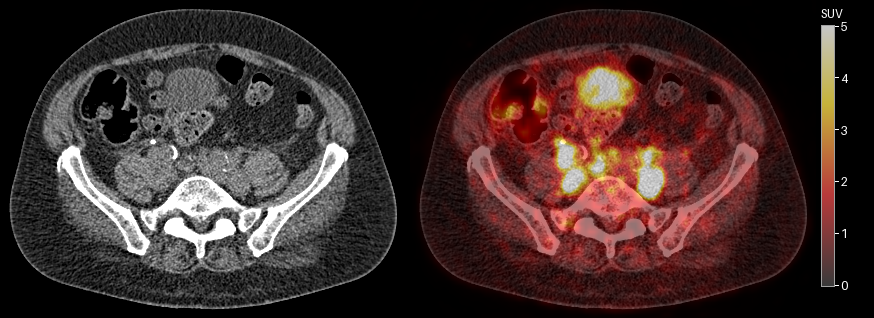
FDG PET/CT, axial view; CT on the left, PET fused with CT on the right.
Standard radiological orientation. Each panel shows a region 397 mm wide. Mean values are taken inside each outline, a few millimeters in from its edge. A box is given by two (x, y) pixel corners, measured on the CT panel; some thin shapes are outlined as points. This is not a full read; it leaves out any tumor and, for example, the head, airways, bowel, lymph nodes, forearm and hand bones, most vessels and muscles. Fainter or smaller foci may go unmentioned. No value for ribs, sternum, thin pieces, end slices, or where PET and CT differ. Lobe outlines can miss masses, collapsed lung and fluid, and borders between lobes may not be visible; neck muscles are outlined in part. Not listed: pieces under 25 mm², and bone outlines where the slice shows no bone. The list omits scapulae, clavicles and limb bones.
Pelvic level.
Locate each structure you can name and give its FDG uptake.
| Structure | Location | Uptake |
|---|---|---|
| left iliac artery | (212, 151)-(237, 168) | - |
| right iliac artery | (149, 145)-(176, 162) | - |
| left iliac vein | (198, 154)-(249, 194) | SUVmean 1.7 outside the focus |
| right iliac vein | (157, 163)-(176, 187) | overlapped by the focus |
| left deep back muscles | (207, 240)-(248, 270) | SUVmean 1.0 |
| right deep back muscles | (150, 235)-(194, 271) | SUVmean 1.0 |
| left gluteus maximus | (284, 243)-(319, 264) | SUVmean 0.7 |
| left gluteus medius | (278, 169)-(346, 244) | SUVmean 0.9 |
| right gluteus medius | outline (60, 178) (108, 218) (120, 232) (120, 244) (96, 236) (67, 216) (56, 193) (56, 182) | SUVmean 0.8 |
| left psoas | (243, 151)-(282, 193) | SUVmean 1.1 |
| left iliacus | outline (320, 149) (323, 149) (322, 162) (313, 181) (285, 201) (273, 204) (273, 198) (294, 181) | SUVmean 0.8 |
| right psoas | (116, 154)-(156, 197) | SUVmean 1.0 |
| right iliacus | outline (86, 166) (89, 166) (103, 182) (119, 192) (122, 202) (113, 201) (111, 197) (101, 193) (90, 181) | - |
| left hip bone | outline (330, 142) (336, 142) (346, 150) (346, 160) (327, 186) (283, 223) (273, 237) (272, 247) (254, 256) (248, 247) (251, 234) (261, 227) (270, 208) (286, 204) (313, 183) | SUVmean 1.1 |
| right hip bone | outline (70, 145) (78, 148) (89, 183) (131, 213) (149, 242) (143, 255) (130, 252) (116, 223) (75, 186) (66, 170) (58, 170) (58, 159) | SUVmean 1.1 |
| sacrum | (239, 208)-(260, 230) and (141, 211)-(157, 229) | SUVmean 1.1 |
| vertebra | (155, 177)-(243, 215) and outline (179, 223) (185, 230) (199, 236) (209, 236) (218, 227) (232, 233) (221, 238) (207, 239) (203, 245) (203, 255) (198, 256) (192, 241) (167, 232) | SUVmean 1.7 |
A focus of increased uptake lies at the edge of the left iliac vein, at (228, 150)-(252, 198); peak above SUV 5, the top of the scale. A focus of increased uptake lies at the edge of the right iliac vein, at (147, 141)-(174, 192); peak above SUV 5, the top of the scale.
There is also increased uptake at (173, 68)-(218, 104) and (180, 155)-(194, 174) (brightest of these: peak above SUV 5, the top of the scale).